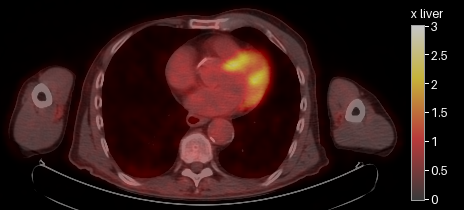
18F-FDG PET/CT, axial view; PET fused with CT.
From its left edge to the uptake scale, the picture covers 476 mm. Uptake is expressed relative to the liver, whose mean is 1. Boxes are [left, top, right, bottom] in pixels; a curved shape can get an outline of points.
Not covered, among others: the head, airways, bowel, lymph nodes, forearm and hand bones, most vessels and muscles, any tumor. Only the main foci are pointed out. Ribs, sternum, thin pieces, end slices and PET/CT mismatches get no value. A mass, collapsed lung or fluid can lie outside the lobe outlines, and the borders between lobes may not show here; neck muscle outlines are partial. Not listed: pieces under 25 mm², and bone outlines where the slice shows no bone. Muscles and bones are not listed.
Chest.
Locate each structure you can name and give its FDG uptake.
| Structure | Location | Uptake |
|---|---|---|
| lower lobe of the left lung | [220, 101, 299, 177] | about 0.2 x liver |
| lower lobe of the right lung | [103, 90, 188, 177] | about 0.3 x liver |
| middle lobe of the right lung | [103, 27, 197, 99] | about 0.2 x liver |
| upper lobe of the left lung | outline 239,28 253,28 261,32 288,58 297,74 299,102 284,100 258,107 271,85 273,67 263,51 251,40 234,34 | about 0.2 x liver |
| heart muscle | outline 241,53 258,55 268,69 268,81 261,98 245,108 241,108 239,104 248,99 256,89 259,79 257,66 250,61 231,70 223,66 223,62 | up to 2.4 x liver |
| left atrium | [185, 85, 237, 115] | about 0.8 x liver |
| right atrium | [163, 46, 194, 90] | about 0.7 x liver |
| left ventricle | [215, 62, 258, 103] | about 1.1 x liver |
| right ventricle | [203, 37, 242, 61] | about 0.7 x liver |
| aorta | [208, 118, 234, 144] and [198, 63, 215, 81] | about 0.7 x liver |